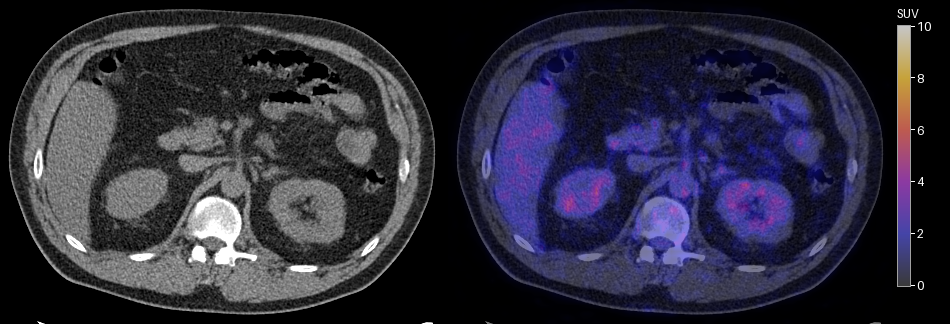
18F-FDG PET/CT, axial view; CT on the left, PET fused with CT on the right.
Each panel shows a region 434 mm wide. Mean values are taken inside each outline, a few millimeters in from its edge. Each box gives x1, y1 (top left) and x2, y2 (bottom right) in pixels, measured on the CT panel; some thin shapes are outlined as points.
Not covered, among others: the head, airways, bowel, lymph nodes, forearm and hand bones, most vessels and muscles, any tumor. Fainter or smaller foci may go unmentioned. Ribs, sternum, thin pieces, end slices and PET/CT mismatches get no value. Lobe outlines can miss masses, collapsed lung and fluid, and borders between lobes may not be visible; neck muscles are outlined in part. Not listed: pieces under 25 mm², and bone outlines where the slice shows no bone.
The slice passes through the abdomen.
| Structure | Location | Uptake |
|---|---|---|
| left adrenal gland | x1=263 y1=166 x2=277 y2=178 | - |
| left kidney | x1=268 y1=179 x2=345 y2=242 | SUVmean 2.4 |
| right kidney | x1=104 y1=168 x2=167 y2=218 | SUVmean 2.7 |
| liver | x1=46 y1=82 x2=117 y2=241 | SUVmean 2.2 |
| pancreas | x1=184 y1=117 x2=222 y2=150 | SUVmean 1.7 |
| aorta | x1=221 y1=171 x2=247 y2=196 | SUVmean 2.2 |
| inferior vena cava | x1=178 y1=154 x2=208 y2=172 | SUVmean 1.4 |
| left deep back muscles | x1=218 y1=260 x2=320 y2=298 | SUVmean 0.7 |
| right deep back muscles | x1=100 y1=256 x2=202 y2=292 | SUVmean 0.7 |
| vertebrae (parts of two levels) | x1=194 y1=197 x2=256 y2=265 and x1=189 y1=245 x2=202 y2=261 and x1=197 y1=253 x2=203 y2=261 and x1=215 y1=254 x2=223 y2=262 | SUVmean 2.4 |
| right ribs | x1=35 y1=148 x2=42 y2=178 and x1=66 y1=234 x2=85 y2=250 and x1=129 y1=254 x2=151 y2=260 | - |
| left ribs | x1=400 y1=160 x2=408 y2=179 and x1=361 y1=237 x2=377 y2=255 and x1=291 y1=265 x2=317 y2=270 | - |
On PET there is increased uptake at x1=294 y1=183 x2=299 y2=187, in or next to the left kidney (peak SUV 4.8 in this picture). On PET there is increased uptake at x1=118 y1=198 x2=124 y2=210 and x1=146 y1=186 x2=149 y2=195, in or next to the right kidney (highest among them: peak SUV 4.8 in this picture).